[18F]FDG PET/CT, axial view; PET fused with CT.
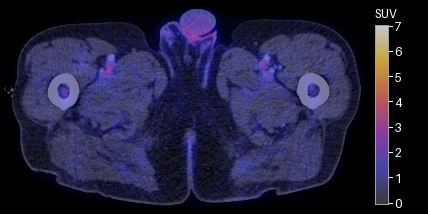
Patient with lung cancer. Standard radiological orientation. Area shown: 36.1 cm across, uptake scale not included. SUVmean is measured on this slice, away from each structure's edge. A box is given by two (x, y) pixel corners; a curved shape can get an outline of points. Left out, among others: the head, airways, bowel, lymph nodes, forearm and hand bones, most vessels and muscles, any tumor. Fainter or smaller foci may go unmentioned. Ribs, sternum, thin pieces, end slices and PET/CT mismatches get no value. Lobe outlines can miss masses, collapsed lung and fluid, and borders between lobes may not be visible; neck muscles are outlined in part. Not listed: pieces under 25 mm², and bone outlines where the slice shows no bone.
Level of the upper thighs, below the pelvic bones.
| Structure | Location | Uptake |
|---|---|---|
| left gluteus maximus | (240, 123)-(320, 177) | SUVmean 0.7 |
| right gluteus maximus | (53, 127)-(152, 186) | SUVmean 0.7 |
| left femur | (297, 73)-(328, 108) | SUVmean 0.9 |
| right femur | (48, 73)-(78, 109) | SUVmean 1.0 |